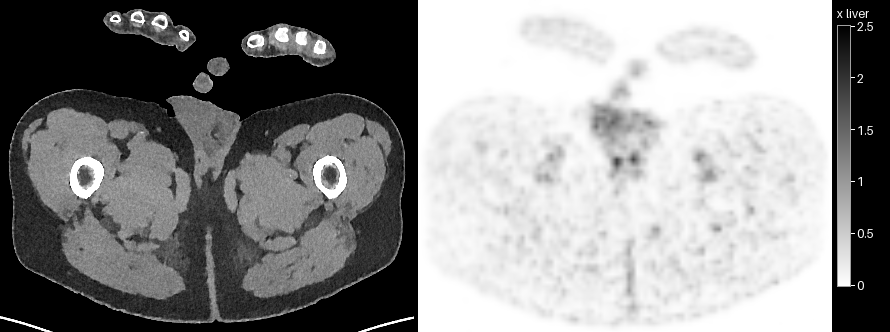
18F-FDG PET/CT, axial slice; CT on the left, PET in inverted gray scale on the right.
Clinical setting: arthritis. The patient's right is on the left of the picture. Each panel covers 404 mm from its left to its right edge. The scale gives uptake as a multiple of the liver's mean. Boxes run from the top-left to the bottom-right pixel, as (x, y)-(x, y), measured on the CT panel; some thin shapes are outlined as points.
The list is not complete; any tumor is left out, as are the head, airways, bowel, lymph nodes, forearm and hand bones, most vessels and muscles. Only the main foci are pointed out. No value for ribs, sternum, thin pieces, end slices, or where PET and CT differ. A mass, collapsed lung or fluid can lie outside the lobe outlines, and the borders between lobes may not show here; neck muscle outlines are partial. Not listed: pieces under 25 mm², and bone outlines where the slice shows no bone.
Level of the upper thighs, below the pelvic bones.
| Structure | Location | Uptake |
|---|---|---|
| left gluteus maximus | (249, 214)-(351, 293) | about 0.2 x liver |
| right gluteus maximus | (67, 222)-(179, 295) | about 0.2 x liver |
| left femur | (313, 155)-(347, 198) | about 0.3 x liver |
| right femur | (69, 155)-(104, 198) | about 0.2 x liver |